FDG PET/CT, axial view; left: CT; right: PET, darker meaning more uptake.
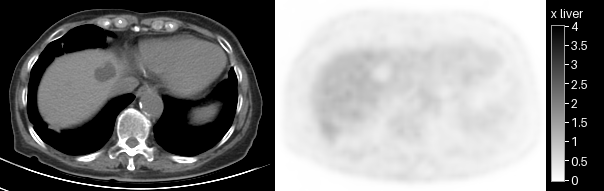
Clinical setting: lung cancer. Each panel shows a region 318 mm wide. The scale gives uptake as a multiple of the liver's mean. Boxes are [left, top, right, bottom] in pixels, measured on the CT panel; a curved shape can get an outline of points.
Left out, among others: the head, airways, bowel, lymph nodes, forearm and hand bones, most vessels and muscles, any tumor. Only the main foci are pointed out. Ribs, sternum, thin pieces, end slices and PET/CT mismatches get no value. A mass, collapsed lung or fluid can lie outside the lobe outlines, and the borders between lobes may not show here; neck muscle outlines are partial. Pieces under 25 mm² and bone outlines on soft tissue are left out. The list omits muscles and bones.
Level of the lung bases and upper abdomen.
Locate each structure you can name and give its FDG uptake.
Anatomy and uptake:
- Liver: [38, 49, 125, 126]; here 1.0 times the whole liver's mean
- Left lower lobe: [154, 69, 237, 155]; mean uptake 0.3 times the liver's
- Right lower lobe: outline 40,57 50,60 37,80 35,109 47,126 47,132 55,139 60,134 59,131 77,129 95,119 115,98 133,95 132,100 117,113 107,141 96,150 86,153 63,152 45,142 36,132 28,116 27,97 32,67; mean uptake 0.4 times the liver's
- Right middle lobe: [40, 25, 105, 59]; mean uptake 0.3 times the liver's
- Spleen: [193, 108, 213, 121]
- Myocardium: [163, 42, 225, 96]
- Left ventricle: [183, 48, 219, 81]; mean uptake 0.6 times the liver's
- Right ventricle: [137, 36, 201, 73]; mean uptake 0.6 times the liver's
- Aorta: [140, 92, 163, 118]; mean uptake 0.7 times the liver's
- Inferior vena cava: [111, 76, 137, 93]; mean uptake 0.7 times the liver's